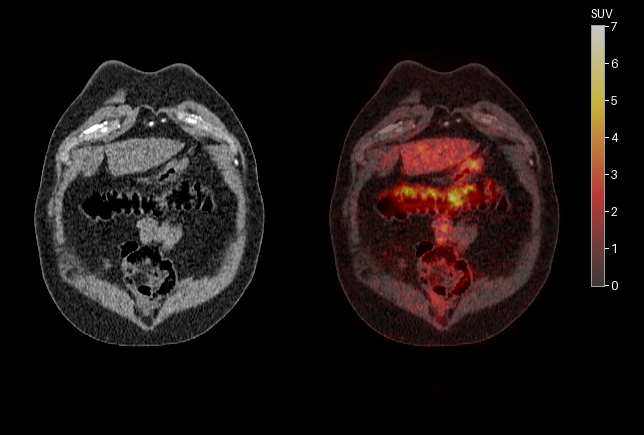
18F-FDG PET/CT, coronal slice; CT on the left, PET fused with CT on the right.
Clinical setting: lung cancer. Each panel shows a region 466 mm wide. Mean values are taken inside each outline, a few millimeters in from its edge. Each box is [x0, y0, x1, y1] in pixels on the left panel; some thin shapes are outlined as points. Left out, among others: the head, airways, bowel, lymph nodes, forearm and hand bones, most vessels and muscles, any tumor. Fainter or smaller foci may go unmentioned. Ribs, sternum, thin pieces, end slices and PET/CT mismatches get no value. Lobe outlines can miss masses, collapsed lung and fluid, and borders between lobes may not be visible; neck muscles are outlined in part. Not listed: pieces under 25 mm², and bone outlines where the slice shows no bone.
The plane lies in the front part of the trunk.
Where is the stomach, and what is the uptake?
At [155, 159, 186, 183]; SUVmean 2.4; within 1 cm of its outline or inside it: peak SUV 4.6 in this picture.
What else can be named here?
Liver: [83, 137, 183, 175]; SUVmean 2.1
There is also increased uptake at [153, 193, 166, 203], [107, 186, 118, 194], [133, 189, 140, 196] and [167, 186, 177, 192] (highest among them: peak SUV 6.2 in this picture), outside the named organs.